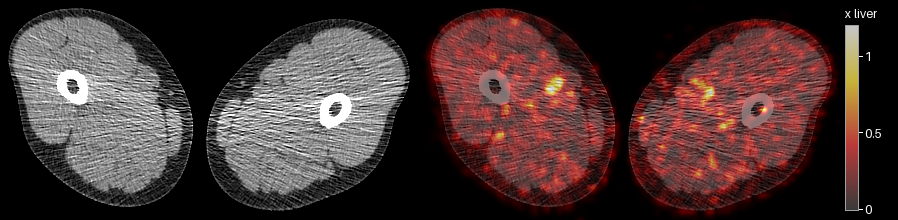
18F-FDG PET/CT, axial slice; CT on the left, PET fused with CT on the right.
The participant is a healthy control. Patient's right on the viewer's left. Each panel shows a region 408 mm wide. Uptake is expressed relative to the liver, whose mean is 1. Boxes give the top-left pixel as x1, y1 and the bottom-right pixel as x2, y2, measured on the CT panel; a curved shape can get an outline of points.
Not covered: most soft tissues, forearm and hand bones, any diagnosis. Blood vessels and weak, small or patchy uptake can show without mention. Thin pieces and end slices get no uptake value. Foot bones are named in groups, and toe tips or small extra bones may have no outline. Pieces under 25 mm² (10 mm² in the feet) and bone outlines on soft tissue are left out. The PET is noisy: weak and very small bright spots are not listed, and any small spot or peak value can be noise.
Thighs.
On this slice:
Left femur: x1=319 y1=92 x2=351 y2=128; mean uptake 0.2 times the liver's
Right femur: x1=56 y1=69 x2=87 y2=104; mean uptake 0.1 times the liver's